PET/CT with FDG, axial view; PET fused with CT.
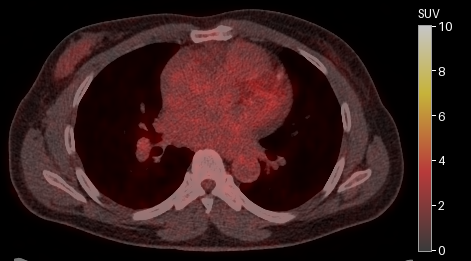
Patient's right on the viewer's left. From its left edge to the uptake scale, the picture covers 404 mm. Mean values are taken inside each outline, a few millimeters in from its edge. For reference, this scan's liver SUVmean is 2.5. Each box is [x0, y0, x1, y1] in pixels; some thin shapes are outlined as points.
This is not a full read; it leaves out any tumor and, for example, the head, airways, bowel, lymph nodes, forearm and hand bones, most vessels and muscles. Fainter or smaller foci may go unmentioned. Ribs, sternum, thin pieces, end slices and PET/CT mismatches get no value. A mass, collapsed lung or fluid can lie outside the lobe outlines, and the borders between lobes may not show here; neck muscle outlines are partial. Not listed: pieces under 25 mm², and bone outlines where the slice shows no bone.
The slice passes through the chest.
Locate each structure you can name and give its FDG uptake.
The left lower lobe is at [241, 140, 334, 209], SUVmean 0.7, well below the liver. Right lower lobe, [79, 144, 192, 208], SUVmean 0.7, well below the liver. Right middle lobe, [75, 44, 177, 154], SUVmean 0.6, well below the liver. The left upper lobe is at [264, 50, 341, 162], SUVmean 0.6, well below the liver. Myocardium at [247, 81, 280, 109]. Left atrium [170, 104, 249, 146]: SUVmean 2.2, similar to the liver. Right atrium, [161, 57, 192, 103], SUVmean 2.0, below the liver. The right ventricle is at [204, 43, 269, 80], SUVmean 1.9, below the liver. The aorta is at [192, 70, 229, 100] and [232, 155, 260, 182], SUVmean 2.2, similar to the liver. Left deep back muscles, [212, 201, 255, 233], SUVmean 0.9. Right deep back muscles [165, 201, 204, 231]: SUVmean 0.8. Left scapula, [339, 170, 370, 190], SUVmean 1.3. The right scapula is at outline 45,170 58,175 84,200 77,199 50,183 43,174. Sternum at [190, 26, 222, 42]. The vertebrae (parts of two levels) are at outline 199,150 212,150 220,157 224,169 223,188 237,200 240,208 233,208 213,193 216,181 211,177 198,183 203,193 176,208 175,204 193,186 193,157 and [202, 198, 212, 209]. The right ribs are at [73, 77, 91, 106] and [65, 127, 74, 154] and [76, 170, 101, 205] and outline 187,173 190,185 173,205 155,216 135,219 138,212 151,209 170,197 182,184. Left ribs at [301, 50, 326, 72] and [341, 104, 349, 131] and [322, 158, 343, 199] and outline 229,176 253,204 291,217 276,222 245,208 226,186.